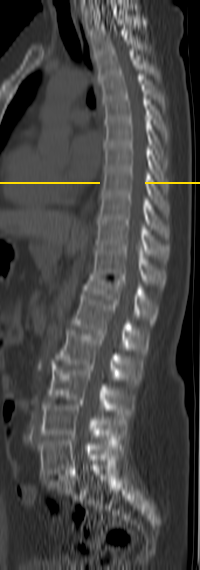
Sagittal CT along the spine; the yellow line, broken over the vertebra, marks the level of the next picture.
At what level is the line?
The line crosses the T8 vertebral body.
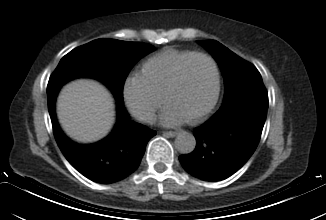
Axial CT, soft-tissue window.
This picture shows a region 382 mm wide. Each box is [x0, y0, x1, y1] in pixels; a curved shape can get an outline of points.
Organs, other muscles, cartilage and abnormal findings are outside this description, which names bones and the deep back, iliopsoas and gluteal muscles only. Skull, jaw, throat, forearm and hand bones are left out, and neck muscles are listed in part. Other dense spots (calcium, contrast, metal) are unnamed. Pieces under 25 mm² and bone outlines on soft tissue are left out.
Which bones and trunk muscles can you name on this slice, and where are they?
Part of T7: [158, 183, 162, 192]. T8: [134, 138, 184, 184]. Sternum: [151, 33, 167, 43]. The left paraspinal muscles are at [164, 180, 194, 194]. Right paraspinal muscles: [125, 179, 156, 195]. Right ribs at [58, 43, 73, 57] and [41, 70, 48, 89] and [45, 113, 51, 133] and outline 63,160 87,180 108,188 97,189 85,184 70,171. Left ribs at [254, 61, 266, 76] and [268, 88, 274, 106] and [261, 121, 269, 142] and outline 247,164 246,169 236,179 226,185 215,188 196,183 218,183 228,179.